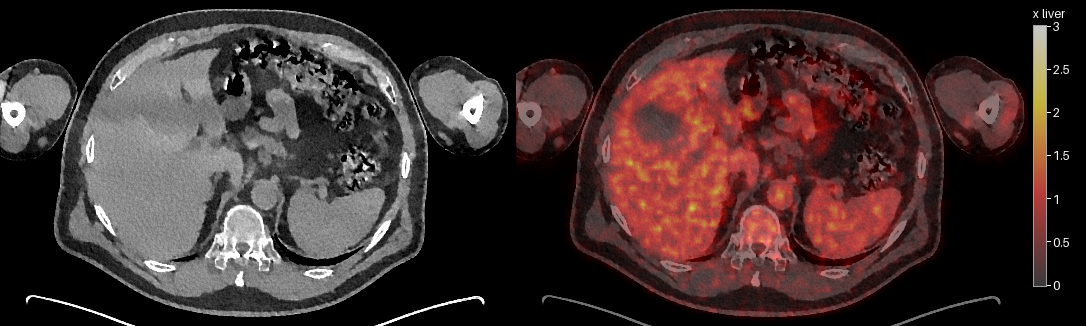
FDG PET/CT, axial view; CT on the left, PET fused with CT on the right.
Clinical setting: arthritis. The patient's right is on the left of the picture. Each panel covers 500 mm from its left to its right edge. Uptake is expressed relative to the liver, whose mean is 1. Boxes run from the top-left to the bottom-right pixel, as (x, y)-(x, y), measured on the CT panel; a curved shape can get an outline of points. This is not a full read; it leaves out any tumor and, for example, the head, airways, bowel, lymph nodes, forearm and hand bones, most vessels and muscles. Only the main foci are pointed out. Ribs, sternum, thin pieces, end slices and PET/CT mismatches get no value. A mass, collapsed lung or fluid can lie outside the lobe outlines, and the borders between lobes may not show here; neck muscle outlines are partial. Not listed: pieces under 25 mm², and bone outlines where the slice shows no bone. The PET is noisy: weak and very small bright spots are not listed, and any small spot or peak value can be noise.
Level of the lung bases and upper abdomen.
[{"structure": "right adrenal gland", "location": "(206, 173)-(220, 200)"}, {"structure": "liver", "location": "(93, 49)-(241, 258)", "uptake": "mean uptake on this slice 1.0 times the whole liver's mean"}, {"structure": "left lower lobe", "location": "outline (284, 249) (299, 258) (314, 259) (315, 261) (327, 261) (328, 259) (349, 255) (344, 260) (335, 263) (304, 264) (288, 257)"}, {"structure": "pancreas", "location": "(239, 126)-(294, 163)", "uptake": "mean uptake 0.5 times the liver's"}, {"structure": "spleen", "location": "(288, 189)-(386, 258)", "uptake": "mean uptake 1.0 times the liver's"}, {"structure": "stomach", "location": "(219, 73)-(251, 120)", "uptake": "mean uptake 0.7 times the liver's"}, {"structure": "aorta", "location": "(250, 179)-(277, 208)", "uptake": "mean uptake 1.2 times the liver's"}, {"structure": "inferior vena cava", "location": "(215, 162)-(227, 173)"}, {"structure": "portal and splenic vein", "location": "(292, 176)-(326, 197) and (187, 138)-(212, 152)"}, {"structure": "left deep back muscles", "location": "(246, 265)-(313, 295)", "uptake": "mean uptake 0.3 times the liver's"}, {"structure": "right deep back muscles", "location": "(166, 262)-(236, 292)", "uptake": "mean uptake 0.4 times the liver's"}, {"structure": "left humerus", "location": "(464, 92)-(484, 122)", "uptake": "mean uptake 0.2 times the liver's"}, {"structure": "right humerus", "location": "(1, 101)-(25, 125)", "uptake": "mean uptake 0.2 times the liver's"}, {"structure": "vertebrae (parts of two levels)", "location": "(213, 206)-(269, 271) and (238, 276)-(241, 284)", "uptake": "mean uptake 1.0 times the liver's"}, {"structure": "right ribs", "location": "(111, 70)-(123, 89) and (86, 137)-(93, 163) and (95, 205)-(114, 235) and (206, 236)-(221, 256) and (146, 261)-(174, 271)"}, {"structure": "left ribs", "location": "(381, 80)-(396, 103) and (401, 153)-(408, 176) and (365, 221)-(390, 250) and (265, 238)-(279, 259) and (304, 269)-(331, 278)"}]